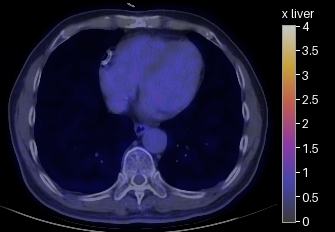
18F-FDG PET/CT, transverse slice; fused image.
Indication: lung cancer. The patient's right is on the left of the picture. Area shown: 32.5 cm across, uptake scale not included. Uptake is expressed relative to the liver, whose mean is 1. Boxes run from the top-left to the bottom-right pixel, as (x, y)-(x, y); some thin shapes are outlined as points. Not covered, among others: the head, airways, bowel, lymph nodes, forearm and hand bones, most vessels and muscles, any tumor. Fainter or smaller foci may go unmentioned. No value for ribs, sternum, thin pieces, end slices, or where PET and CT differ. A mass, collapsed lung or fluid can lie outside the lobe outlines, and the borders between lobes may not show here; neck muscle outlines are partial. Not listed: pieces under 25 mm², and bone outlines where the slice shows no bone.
The slice passes through the chest.
Lower lobe of the left lung (159, 94)-(242, 189): about 0.2 x liver. Lower lobe of the right lung, (35, 91)-(135, 193), about 0.3 x liver. The middle lobe of the right lung is at (37, 30)-(120, 105), about 0.2 x liver. Upper lobe of the left lung, (192, 34)-(239, 101), about 0.2 x liver. The heart muscle is at outline (182, 41) (193, 43) (200, 51) (203, 59) (201, 79) (190, 104) (177, 113) (167, 115) (161, 110) (179, 103) (191, 88) (197, 67) (194, 52) (185, 46) (172, 51) (159, 71) (145, 85) (143, 95) (139, 82) (164, 50). Left atrium at (140, 97)-(158, 114). The right atrium is at (99, 60)-(136, 110), about 0.8 x liver. Left ventricle (144, 47)-(196, 109): about 0.8 x liver. The right ventricle is at (116, 36)-(175, 83), about 0.7 x liver. Aorta, (142, 128)-(166, 152), about 0.7 x liver. IVC: (108, 106)-(120, 113). Left paraspinal muscles, (143, 194)-(186, 210), about 0.3 x liver. Right paraspinal muscles (96, 195)-(135, 211): about 0.4 x liver. Sternum at (127, 17)-(149, 27). Vertebrae (parts of two levels) (114, 148)-(166, 199) and (135, 191)-(143, 202): about 0.5 x liver. Right ribs: (51, 40)-(58, 47) and (33, 71)-(40, 90) and (29, 108)-(34, 125) and (30, 140)-(36, 161) and (40, 174)-(60, 195) and outline (120, 175) (122, 176) (122, 180) (115, 193) (97, 199) (85, 199) (87, 196) (107, 190) (118, 182). Left ribs at (210, 37)-(221, 47) and (236, 68)-(244, 88) and (242, 103)-(248, 121) and (239, 137)-(247, 152) and (222, 166)-(239, 188) and (155, 172)-(160, 183) and (171, 188)-(203, 197).